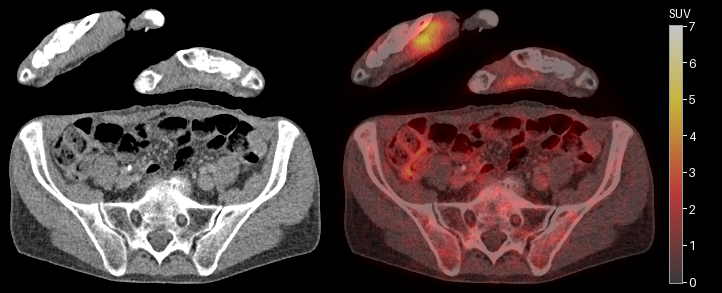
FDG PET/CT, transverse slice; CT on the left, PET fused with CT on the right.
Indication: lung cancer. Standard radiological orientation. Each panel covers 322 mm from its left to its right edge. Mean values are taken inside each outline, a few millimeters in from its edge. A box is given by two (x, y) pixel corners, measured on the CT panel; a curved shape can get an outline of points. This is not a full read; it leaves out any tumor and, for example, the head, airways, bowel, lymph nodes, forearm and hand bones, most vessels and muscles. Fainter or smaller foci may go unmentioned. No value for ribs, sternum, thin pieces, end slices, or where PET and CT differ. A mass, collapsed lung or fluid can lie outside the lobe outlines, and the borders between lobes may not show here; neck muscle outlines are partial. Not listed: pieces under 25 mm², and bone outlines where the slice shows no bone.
Pelvis.
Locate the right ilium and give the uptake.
Outline (38, 121) (41, 122) (44, 160) (50, 178) (71, 201) (97, 204) (101, 221) (123, 242) (126, 256) (123, 274) (108, 271) (78, 216) (51, 194) (34, 174) (21, 131) (31, 122); SUVmean 1.4.
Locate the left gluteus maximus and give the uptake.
At (222, 231)-(281, 266); SUVmean 0.7.
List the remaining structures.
Left ilium: outline (279, 121) (289, 122) (298, 131) (287, 155) (283, 184) (241, 222) (218, 256) (214, 271) (199, 274) (193, 256) (199, 241) (215, 227) (222, 208) (252, 201) (270, 181) (279, 140); SUVmean 1.3
Right gluteus medius: outline (16, 170) (23, 171) (53, 204) (77, 221) (87, 240) (47, 226) (34, 217) (14, 180); SUVmean 0.7
Right deep back muscles: (128, 252)-(154, 274); SUVmean 0.9
Left psoas: (210, 156)-(240, 187); SUVmean 0.8
Right gluteus maximus: (48, 231)-(97, 264); SUVmean 0.6
Left deep back muscles: (164, 255)-(192, 274); SUVmean 1.0
Right iliac artery: (119, 165)-(132, 174)
Sacrum: (101, 179)-(218, 263); SUVmean 1.3
Right gluteus minimus: (24, 155)-(43, 190)
Right psoas: (90, 156)-(118, 186); SUVmean 0.9
Left gluteus minimus: (273, 156)-(295, 198)
Left iliac vein: (198, 175)-(214, 189)
Right iliacus: outline (50, 162) (68, 182) (95, 188) (100, 191) (100, 198) (79, 201) (67, 197) (51, 178); SUVmean 1.0
Left gluteus medius: outline (302, 156) (306, 156) (312, 170) (311, 198) (303, 214) (297, 220) (270, 224) (243, 240) (236, 240) (248, 219) (292, 187); SUVmean 0.6
Left iliacus: (225, 156)-(272, 203); SUVmean 0.8
Right iliac vein: (116, 175)-(130, 187)
Focal uptake in or next to an elbow, forearm or hand, at (82, 24)-(100, 44): peak SUV 4.9 in this picture.